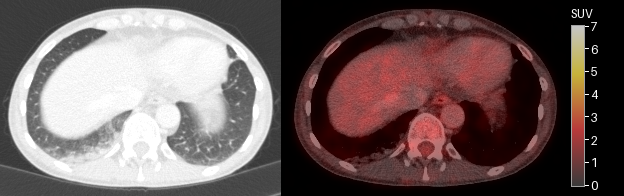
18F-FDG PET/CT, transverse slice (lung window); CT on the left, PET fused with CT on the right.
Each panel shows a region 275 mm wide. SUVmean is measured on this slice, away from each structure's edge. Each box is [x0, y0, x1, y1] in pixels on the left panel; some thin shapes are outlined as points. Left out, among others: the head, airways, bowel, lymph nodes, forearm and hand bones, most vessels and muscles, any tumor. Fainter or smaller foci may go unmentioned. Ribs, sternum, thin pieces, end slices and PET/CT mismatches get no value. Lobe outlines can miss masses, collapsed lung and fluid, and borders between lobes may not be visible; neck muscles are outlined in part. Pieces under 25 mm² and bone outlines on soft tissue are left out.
Level of the lung bases and upper abdomen.
Structures:
Liver: [42, 43, 149, 134]; mean SUV 1.6
Lower lobe of the left lung: [167, 58, 255, 162]; mean SUV 0.3
Lower lobe of the right lung: outline 76,32 96,39 65,57 45,80 39,94 42,127 38,137 45,141 52,136 77,142 98,130 100,136 94,145 93,142 90,145 83,143 79,146 81,149 67,147 64,150 58,145 46,146 42,148 45,153 34,142 26,126 28,89 42,58 63,38 and [116, 111, 130, 118]; mean SUV 0.4
Middle lobe of the right lung: [79, 27, 106, 37]
Upper lobe of the left lung: [227, 46, 236, 59]
Heart muscle: [174, 41, 227, 91]
Left ventricle: [196, 49, 221, 74]; mean SUV 1.3
Right ventricle: [147, 37, 204, 74]; mean SUV 1.2
Aorta: [156, 104, 179, 126]; mean SUV 1.4
IVC: [111, 87, 141, 110]; mean SUV 1.1
Left paraspinal muscles: [145, 163, 193, 182]; mean SUV 0.7
Right paraspinal muscles: [85, 160, 136, 179]; mean SUV 0.6
Vertebra: [119, 114, 159, 170]; mean SUV 1.9
Right ribs: [40, 41, 55, 56] and [25, 74, 33, 86] and [20, 101, 25, 113] and [25, 134, 34, 146] and [108, 144, 119, 154] and [55, 161, 70, 170]
Left ribs: [233, 44, 246, 59] and [254, 78, 261, 89] and [253, 105, 256, 117] and [242, 136, 251, 149] and [161, 144, 175, 158] and [203, 167, 217, 174]